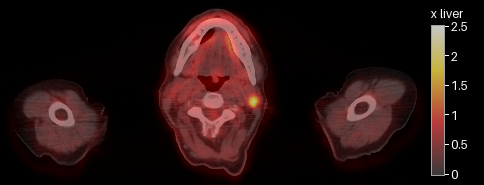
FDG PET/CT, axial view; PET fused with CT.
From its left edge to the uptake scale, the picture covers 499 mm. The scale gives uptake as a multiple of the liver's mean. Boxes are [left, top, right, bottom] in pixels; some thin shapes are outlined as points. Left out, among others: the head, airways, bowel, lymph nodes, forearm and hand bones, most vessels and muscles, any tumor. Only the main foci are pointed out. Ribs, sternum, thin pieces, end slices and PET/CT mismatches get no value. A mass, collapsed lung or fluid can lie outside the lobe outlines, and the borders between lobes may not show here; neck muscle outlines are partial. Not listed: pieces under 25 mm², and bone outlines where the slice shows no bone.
Level of the upper cervical spine.
| Structure | Location | Uptake |
|---|---|---|
| left humerus | [348, 94, 376, 120] | mean uptake 0.3 times the liver's |
| right humerus | [48, 102, 73, 125] | mean uptake 0.3 times the liver's |
| cervical vertebrae (parts of two levels) | [204, 93, 222, 107] and [233, 105, 237, 110] and [188, 107, 196, 115] and [193, 108, 233, 136] | - |
Focal uptake at the level of the upper neck, far left of the midline, at [249, 97, 257, 106]: peak uptake 2.2 times the liver's mean.